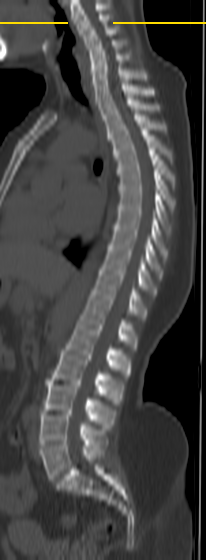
The yellow line on this side view shows where the following axial slice lies.
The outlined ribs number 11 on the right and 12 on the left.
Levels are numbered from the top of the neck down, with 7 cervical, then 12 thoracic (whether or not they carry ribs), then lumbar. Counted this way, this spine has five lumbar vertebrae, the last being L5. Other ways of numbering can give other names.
The line runs through the body of C3.
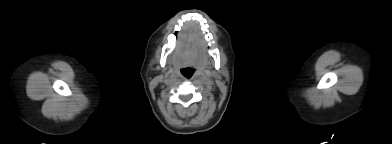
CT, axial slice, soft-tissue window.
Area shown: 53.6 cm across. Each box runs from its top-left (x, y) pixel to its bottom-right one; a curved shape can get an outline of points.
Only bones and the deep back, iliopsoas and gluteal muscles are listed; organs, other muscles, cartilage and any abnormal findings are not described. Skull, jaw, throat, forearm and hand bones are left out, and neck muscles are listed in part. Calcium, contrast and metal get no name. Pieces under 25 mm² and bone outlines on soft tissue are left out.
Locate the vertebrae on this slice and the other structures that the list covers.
The C3 vertebra is at (170, 84) to (200, 106). Left humerus: (318, 73) to (336, 87). Right humerus: (53, 80) to (70, 94).